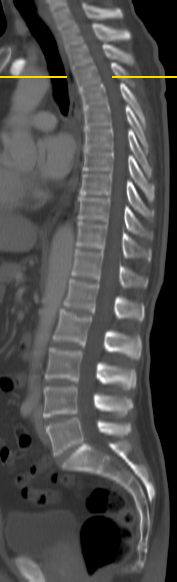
Sagittal CT along the spine; the yellow line, broken over the vertebra, marks the level of the next picture.
The line crosses the T4 vertebral body.
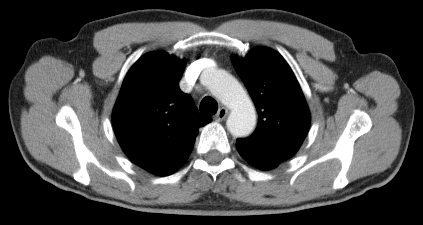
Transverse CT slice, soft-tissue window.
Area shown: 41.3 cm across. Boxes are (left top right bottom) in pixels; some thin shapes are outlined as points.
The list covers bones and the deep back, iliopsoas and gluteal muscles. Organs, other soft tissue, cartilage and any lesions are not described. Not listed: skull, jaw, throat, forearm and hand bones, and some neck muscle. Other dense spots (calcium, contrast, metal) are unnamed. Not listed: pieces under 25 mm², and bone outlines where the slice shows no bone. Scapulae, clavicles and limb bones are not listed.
| Structure | Location |
|---|---|
| T4 vertebra | (198 122 229 152) and (195 161 234 178) |
| part of T5 | (196 159 206 163) and (222 159 230 163) |
| left 2nd rib | outline 278,46 295,62 309,90 309,96 305,94 295,72 279,51 |
| left 3rd rib | (308 126 317 146) |
| left 4th rib | (288 156 304 171) |
| left 5th rib | (242 165 272 180) |
| right 2nd rib | (119 50 142 81) |
| right 3rd rib | (104 120 112 142) |
| right 4th rib | (118 158 132 172) |
| right 5th rib | (155 173 178 182) |
| sternum | (181 32 237 47) |
| left deep back muscles | (219 173 249 192) |
| right deep back muscles | (184 172 210 192) |